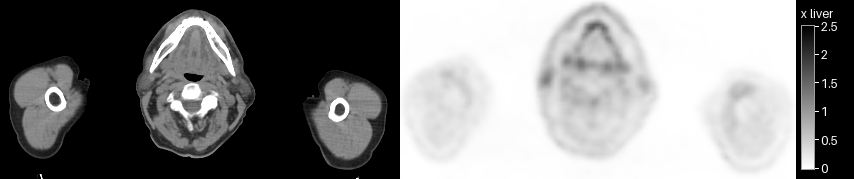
FDG PET/CT, axial view; left: CT; right: PET, darker meaning more uptake.
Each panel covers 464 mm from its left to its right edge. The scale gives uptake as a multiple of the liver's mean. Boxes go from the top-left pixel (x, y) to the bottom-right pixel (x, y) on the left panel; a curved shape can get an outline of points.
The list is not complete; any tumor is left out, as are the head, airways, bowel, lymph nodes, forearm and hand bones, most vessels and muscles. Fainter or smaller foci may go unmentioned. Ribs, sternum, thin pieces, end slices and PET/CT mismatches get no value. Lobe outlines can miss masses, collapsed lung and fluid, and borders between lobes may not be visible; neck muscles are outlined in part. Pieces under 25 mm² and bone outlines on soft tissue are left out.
Level of the upper cervical spine.
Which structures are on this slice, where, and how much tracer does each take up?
| Structure | Location | Uptake |
|---|---|---|
| left humerus | (329, 98) to (348, 121) | mean uptake 0.2 times the liver's |
| right humerus | (45, 87) to (65, 111) | mean uptake 0.2 times the liver's |
| cervical vertebrae (parts of two levels) | (182, 83) to (199, 99) and (212, 92) to (216, 97) and (168, 94) to (172, 101) and (202, 96) to (215, 104) and (171, 100) to (179, 109) and (197, 101) to (215, 116) and (174, 104) to (190, 118) and (188, 123) to (191, 129) | - |
There is a focus of increased uptake at the level of the upper neck, over 4 cm in front of the spine, near the midline (peak uptake 1.6 times the liver's mean), at (189, 23) to (200, 29).